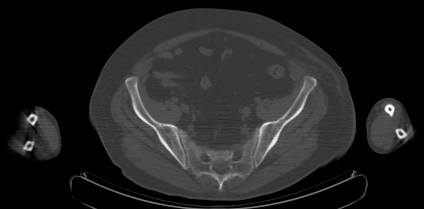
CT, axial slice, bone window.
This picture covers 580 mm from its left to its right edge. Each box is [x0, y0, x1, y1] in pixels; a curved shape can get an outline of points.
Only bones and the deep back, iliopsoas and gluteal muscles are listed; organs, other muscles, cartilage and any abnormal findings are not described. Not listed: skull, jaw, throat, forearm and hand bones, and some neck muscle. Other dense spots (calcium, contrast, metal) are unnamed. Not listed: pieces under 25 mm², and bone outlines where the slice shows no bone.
Pelvis.
| Structure | Location |
|---|---|
| left ilium | outline 306,76 314,78 316,84 308,94 302,109 281,129 276,142 255,166 253,156 259,128 265,122 278,119 287,111 300,93 |
| right ilium | outline 132,76 137,78 137,91 148,113 159,122 176,127 185,157 184,166 163,145 155,130 135,113 131,96 125,85 125,80 |
| sacrum | outline 179,130 187,136 188,140 202,149 231,151 230,159 233,162 242,158 242,147 257,130 256,142 251,154 251,171 244,178 238,175 228,178 222,183 221,189 214,177 205,173 197,176 188,166 |
| left deep back muscles | [228, 179, 240, 188] |
| right deep back muscles | [197, 175, 215, 187] |
| left gluteus maximus | outline 311,133 315,134 316,142 306,158 263,184 251,186 250,180 253,175 292,151 |
| right gluteus maximus | outline 125,135 131,136 147,150 167,162 180,167 190,178 192,186 182,187 153,175 134,163 122,146 122,139 |
| left gluteus medius | outline 318,96 324,100 322,115 301,140 282,152 278,152 279,146 287,136 312,113 |
| right gluteus medius | outline 114,104 136,129 161,145 163,150 151,147 122,126 114,117 112,111 |
| left gluteus minimus | outline 311,95 314,97 314,103 310,113 299,124 286,130 288,123 300,113 |
| right gluteus minimus | outline 123,92 126,93 134,113 152,130 153,135 137,126 126,115 122,105 |
| left iliopsoas | [256, 82, 302, 120] |
| right iliopsoas | [140, 91, 179, 122] |